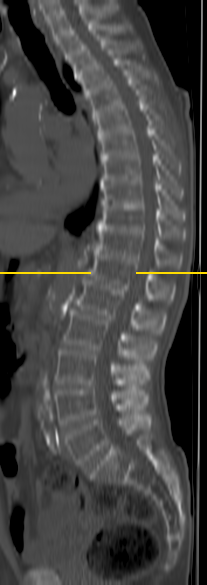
Sagittal CT along the spine; the yellow line, broken over the vertebra, marks the level of the next picture.
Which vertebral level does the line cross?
Level: T12.
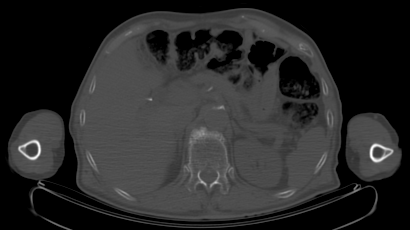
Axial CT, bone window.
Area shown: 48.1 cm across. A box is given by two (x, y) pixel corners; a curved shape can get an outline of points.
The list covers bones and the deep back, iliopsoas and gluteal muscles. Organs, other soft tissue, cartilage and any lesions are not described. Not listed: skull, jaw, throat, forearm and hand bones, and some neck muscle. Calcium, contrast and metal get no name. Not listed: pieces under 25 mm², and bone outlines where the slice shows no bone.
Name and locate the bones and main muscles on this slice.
On this slice:
- T12 vertebra: (187, 135)-(228, 194)
- Left 7th rib: (299, 44)-(312, 56)
- Left 8th rib: (321, 79)-(327, 94)
- Left 9th rib: (327, 110)-(332, 126)
- Left 10th rib: (315, 153)-(326, 172)
- Left 11th rib: (275, 189)-(295, 197)
- Left 12th rib: (228, 167)-(236, 180)
- Right 8th rib: (89, 77)-(95, 93)
- Right 9th rib: (80, 110)-(84, 125)
- Right 10th rib: (86, 149)-(97, 171)
- Right 11th rib: (114, 188)-(134, 199)
- Right 12th rib: (177, 166)-(188, 182)
- Left humerus: (366, 140)-(393, 163)
- Right humerus: (18, 139)-(41, 160)
- Left deep back muscles: (215, 188)-(266, 209)
- Right deep back muscles: (152, 189)-(204, 208)